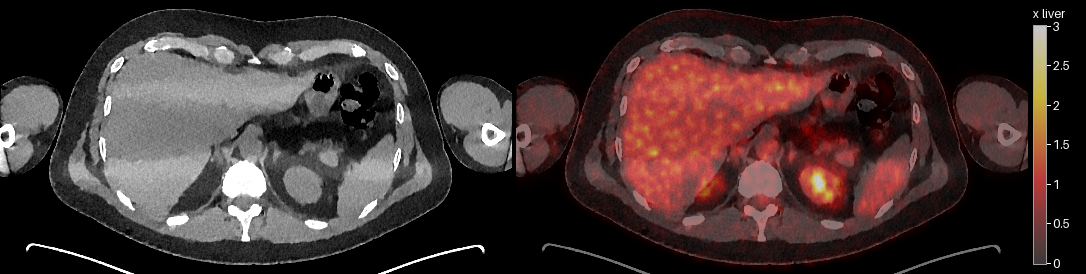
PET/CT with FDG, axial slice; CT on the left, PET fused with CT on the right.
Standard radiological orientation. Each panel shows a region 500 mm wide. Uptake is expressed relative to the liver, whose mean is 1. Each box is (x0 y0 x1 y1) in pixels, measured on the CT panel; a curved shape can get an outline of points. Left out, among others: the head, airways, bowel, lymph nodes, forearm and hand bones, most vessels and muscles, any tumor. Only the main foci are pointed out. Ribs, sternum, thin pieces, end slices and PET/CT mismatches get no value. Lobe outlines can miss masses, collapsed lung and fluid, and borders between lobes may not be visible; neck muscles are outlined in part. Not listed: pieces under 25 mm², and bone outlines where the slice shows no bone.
Abdominal level.
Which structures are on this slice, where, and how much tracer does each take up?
Anatomy and uptake:
Left adrenal: (273 147 281 161)
Right adrenal: (210 148 221 163)
Left kidney: (284 164 323 203); about 1.8 x liver
Liver: (106 52 314 212); here 1.0 times the whole liver's mean
Pancreas: (305 139 344 166)
Spleen: (338 136 393 215); about 0.8 x liver
Stomach with its contents: (305 70 340 115); about 0.4 x liver
Aorta: (239 138 263 160); about 0.9 x liver
IVC: (214 123 230 142); about 0.9 x liver
Left paraspinal muscles: (251 211 310 241); about 0.3 x liver
Right paraspinal muscles: (181 211 240 238); about 0.2 x liver
Left humerus: (482 122 506 146); about 0.2 x liver
Right humerus: (0 124 14 147); about 0.3 x liver
Vertebrae (parts of two levels): outline 252,168 255,168 263,179 264,187 261,194 239,194 234,197 227,195 226,187 230,190 237,190 242,185 258,183 258,175 and (252 204 261 209) and (227 205 237 210) and outline 252,208 257,208 260,212 249,219 246,227 248,240 242,241 241,236 244,227 241,221 229,211 238,210 246,213
Right ribs: (143 40 163 52) and (111 57 122 72) and (104 97 110 115) and (100 137 105 159) and (117 191 134 210) and (169 214 188 224)
Left ribs: (354 45 365 56) and (386 63 397 79) and (397 103 402 122) and (394 150 400 172) and (358 200 376 218) and (304 220 326 229)
Increased uptake in or close to the left kidney lies at (296 173 308 191); peak above the display maximum of 3 x liver.